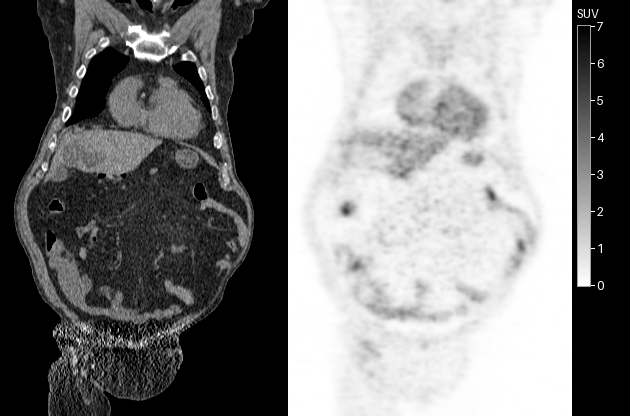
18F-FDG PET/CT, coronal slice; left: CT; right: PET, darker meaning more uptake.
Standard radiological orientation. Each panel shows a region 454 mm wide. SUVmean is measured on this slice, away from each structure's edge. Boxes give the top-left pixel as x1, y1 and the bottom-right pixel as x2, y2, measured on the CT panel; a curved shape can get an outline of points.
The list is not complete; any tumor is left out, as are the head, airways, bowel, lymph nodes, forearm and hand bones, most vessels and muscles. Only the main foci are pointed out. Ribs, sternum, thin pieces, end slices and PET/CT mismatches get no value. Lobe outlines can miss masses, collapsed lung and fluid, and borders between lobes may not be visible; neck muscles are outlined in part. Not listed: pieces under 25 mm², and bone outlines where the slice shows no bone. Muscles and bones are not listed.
The plane lies in the front part of the trunk.
Gallbladder, x1=53 y1=165 x2=68 y2=181, SUVmean about 0.7, well below the liver. The liver is at x1=45 y1=129 x2=161 y2=181, SUVmean about 2.0. Right middle lobe, x1=67 y1=79 x2=110 y2=125, SUVmean about 0.4, well below the liver. Left upper lobe at outline 180,64 191,64 194,67 194,72 201,82 208,110 197,88 175,70 174,67. Right upper lobe, x1=83 y1=49 x2=127 y2=81, SUVmean about 0.4, well below the liver. Pancreas: x1=151 y1=169 x2=155 y2=171. The stomach is at x1=174 y1=150 x2=197 y2=168 and x1=111 y1=172 x2=126 y2=179, SUVmean about 2.4, above the liver. The right atrium is at x1=110 y1=82 x2=138 y2=125, SUVmean about 2.2, similar to the liver. The right ventricle is at x1=139 y1=79 x2=197 y2=138, SUVmean about 2.6, above the liver.
Further areas of uptake in the abdomen or pelvis: x1=54 y1=206 x2=60 y2=213 and x1=201 y1=191 x2=205 y2=200; brightest of these: peak SUV 5.3 in this picture.